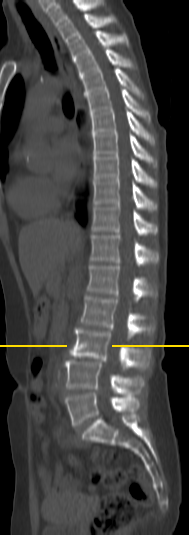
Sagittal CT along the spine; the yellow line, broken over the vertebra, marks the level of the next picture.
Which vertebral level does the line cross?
The slice is at L3.
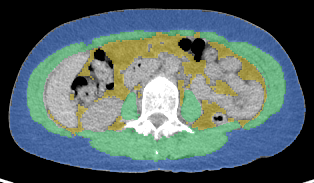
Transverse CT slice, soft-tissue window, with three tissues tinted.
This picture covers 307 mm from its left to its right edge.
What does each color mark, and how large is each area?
Blue: subcutaneous fat, 134 cm²
Green: skeletal muscle, 84 cm²
Yellow: visceral fat, 45 cm²